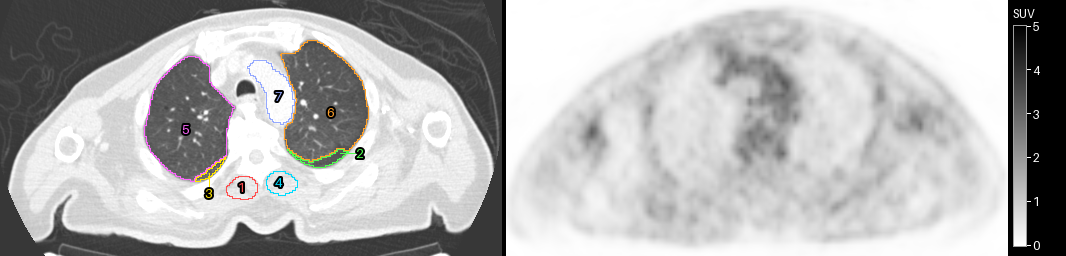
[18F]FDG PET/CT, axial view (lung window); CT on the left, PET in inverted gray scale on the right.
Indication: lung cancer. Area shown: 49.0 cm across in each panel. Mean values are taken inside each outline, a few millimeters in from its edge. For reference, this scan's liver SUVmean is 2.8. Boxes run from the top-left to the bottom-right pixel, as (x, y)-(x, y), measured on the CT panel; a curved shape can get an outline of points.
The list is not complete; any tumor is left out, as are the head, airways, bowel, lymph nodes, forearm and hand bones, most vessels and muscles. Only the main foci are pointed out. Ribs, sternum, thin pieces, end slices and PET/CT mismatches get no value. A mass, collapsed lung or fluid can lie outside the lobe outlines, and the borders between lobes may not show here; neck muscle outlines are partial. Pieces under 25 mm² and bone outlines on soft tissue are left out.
Chest.
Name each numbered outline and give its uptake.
1: right deep back muscles, SUVmean about 1.1
2: left lower lobe
3: right lower lobe
4: left deep back muscles, SUVmean about 1.0
5: right upper lobe, SUVmean about 0.6, well below the liver
6: left upper lobe, SUVmean about 0.6, well below the liver
7: aorta, SUVmean about 2.5, similar to the liver
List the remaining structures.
Left humerus: (422, 111)-(450, 145); SUVmean about 1.2
Right humerus: (55, 127)-(83, 161); SUVmean about 1.1
Left scapula: outline (371, 163) (376, 164) (377, 173) (370, 185) (357, 184) (329, 207) (318, 210) (312, 208) (312, 205) (333, 200); SUVmean about 1.2
Right scapula: outline (140, 190) (150, 192) (175, 210) (185, 213) (187, 208) (201, 215) (188, 217) (169, 211) (163, 206) (148, 211) (139, 203); SUVmean about 1.4
Sternum: (215, 23)-(279, 53)
Vertebrae (parts of two levels): (232, 106)-(275, 136) and (236, 139)-(280, 182); SUVmean about 1.6
Right ribs: (166, 48)-(186, 70) and (136, 94)-(148, 124) and outline (230, 143) (237, 147) (237, 157) (212, 180) (208, 192) (195, 198) (187, 196) (184, 193) (186, 191) (211, 179) (220, 171) (229, 157) and (141, 151)-(165, 178)
Left ribs: (315, 33)-(343, 55) and (366, 85)-(377, 112) and (353, 133)-(372, 161) and (272, 142)-(284, 154) and (313, 169)-(342, 182)